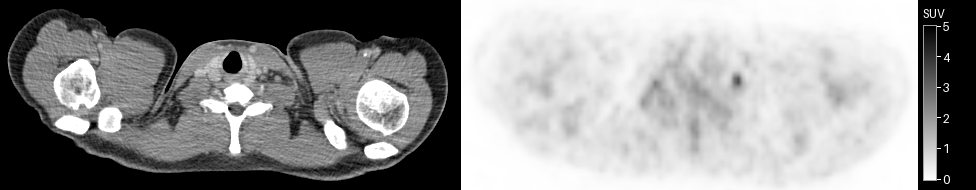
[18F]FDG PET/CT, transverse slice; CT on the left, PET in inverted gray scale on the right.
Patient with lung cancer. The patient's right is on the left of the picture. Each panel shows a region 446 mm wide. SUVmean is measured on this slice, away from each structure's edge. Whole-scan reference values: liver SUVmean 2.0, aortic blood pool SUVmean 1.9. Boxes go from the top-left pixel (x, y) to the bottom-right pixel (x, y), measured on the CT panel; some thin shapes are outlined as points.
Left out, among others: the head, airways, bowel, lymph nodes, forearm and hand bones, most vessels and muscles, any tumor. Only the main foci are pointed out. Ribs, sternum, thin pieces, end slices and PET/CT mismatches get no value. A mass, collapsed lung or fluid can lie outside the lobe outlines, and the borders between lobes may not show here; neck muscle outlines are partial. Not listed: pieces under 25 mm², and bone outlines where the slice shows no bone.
Lower neck.
[{"structure": "left thyroid lobe", "location": "(245, 56) to (255, 81)"}, {"structure": "right thyroid lobe", "location": "(209, 56) to (220, 81)"}, {"structure": "left deep back muscles (part)", "location": "(243, 120) to (268, 147)", "uptake": "SUVmean 0.9"}, {"structure": "right deep back muscles (part)", "location": "(198, 117) to (227, 146)", "uptake": "SUVmean 0.9"}, {"structure": "left clavicle", "location": "(325, 121) to (346, 148)", "uptake": "SUVmean 1.1"}, {"structure": "right clavicle", "location": "(99, 108) to (121, 131)", "uptake": "SUVmean 1.1"}, {"structure": "left humerus", "location": "(357, 80) to (408, 135)", "uptake": "SUVmean 0.8"}, {"structure": "right humerus", "location": "(54, 59) to (99, 111)", "uptake": "SUVmean 0.9"}, {"structure": "left scapula", "location": "(365, 141) to (396, 158)", "uptake": "SUVmean 0.6"}, {"structure": "right scapula", "location": "(57, 110) to (88, 133)", "uptake": "SUVmean 0.9"}, {"structure": "cervical vertebrae (parts of two levels)", "location": "(224, 83) to (253, 101) and outline (208, 99) (225, 105) (228, 113) (234, 117) (242, 116) (255, 103) (270, 103) (271, 107) (262, 112) (251, 110) (242, 117) (237, 127) (239, 152) (232, 152) (231, 122) (225, 112) (201, 104) and (248, 111) to (260, 115)", "uptake": "SUVmean 1.9"}]
There is a focus of increased uptake in the lower neck, left of the midline, in front of the spine (peak SUV 3.5 in this picture), at (273, 77) to (278, 84).